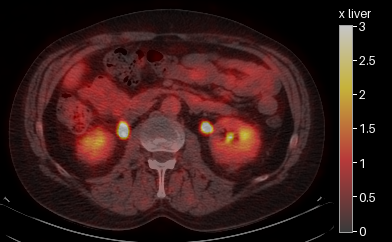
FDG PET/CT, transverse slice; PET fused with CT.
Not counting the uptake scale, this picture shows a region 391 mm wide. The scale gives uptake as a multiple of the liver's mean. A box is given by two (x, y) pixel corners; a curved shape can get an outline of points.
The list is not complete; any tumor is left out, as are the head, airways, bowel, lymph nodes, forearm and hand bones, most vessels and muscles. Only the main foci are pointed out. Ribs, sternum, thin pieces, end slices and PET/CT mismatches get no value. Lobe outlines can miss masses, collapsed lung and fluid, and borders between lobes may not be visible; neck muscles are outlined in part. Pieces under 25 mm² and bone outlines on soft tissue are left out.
Abdomen.
Left kidney (208, 117)-(259, 163): mean uptake 1.2 times the liver's. Right kidney, (77, 132)-(114, 163), mean uptake 1.4 times the liver's. Liver: (63, 64)-(84, 87). Aorta (160, 96)-(180, 115): mean uptake 0.8 times the liver's. The inferior vena cava is at (140, 103)-(150, 113). Left deep back muscles (167, 172)-(227, 212): mean uptake 0.3 times the liver's. Right deep back muscles (94, 171)-(156, 212): mean uptake 0.3 times the liver's. Left psoas (184, 134)-(199, 161): mean uptake 0.3 times the liver's. Right psoas (125, 131)-(139, 160): mean uptake 0.5 times the liver's. Vertebra at (141, 128)-(183, 151) and outline (149, 161) (158, 163) (174, 161) (172, 168) (167, 168) (163, 173) (162, 188) (164, 196) (162, 197) (158, 196) (158, 171) (149, 166). The left ribs are at (290, 137)-(296, 146) and (256, 175)-(267, 181).
Increased uptake in or close to the left kidney lies at (201, 122)-(212, 132), (227, 133)-(232, 140) and (241, 132)-(247, 138); brightest of these: peak above 3 times the liver's mean, the top of the scale.
Further areas of uptake in the abdomen or pelvis: (117, 122)-(128, 137); peak above 3 times the liver's mean, the top of the scale.